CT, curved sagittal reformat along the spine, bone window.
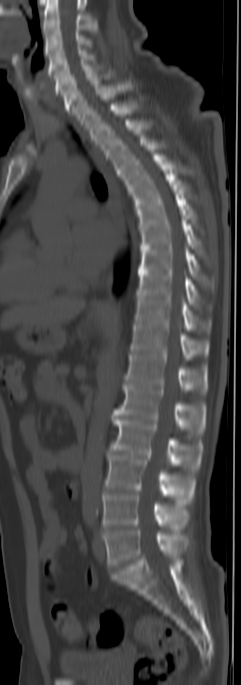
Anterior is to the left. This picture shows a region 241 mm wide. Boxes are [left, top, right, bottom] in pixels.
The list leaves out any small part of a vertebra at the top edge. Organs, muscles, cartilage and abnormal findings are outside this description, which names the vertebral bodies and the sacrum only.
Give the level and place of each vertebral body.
[{"structure": "C2", "location": "[43, 0, 60, 34] (only partly shown)"}, {"structure": "C3", "location": "[46, 30, 61, 49]"}, {"structure": "C4", "location": "[49, 49, 66, 66]"}, {"structure": "C5", "location": "[54, 70, 69, 85]"}, {"structure": "C6", "location": "[62, 83, 79, 104]"}, {"structure": "C7", "location": "[71, 100, 91, 116]"}, {"structure": "T1", "location": "[85, 115, 103, 135]"}, {"structure": "T2", "location": "[97, 130, 117, 150]"}, {"structure": "T3", "location": "[112, 149, 131, 170]"}, {"structure": "T4", "location": "[123, 165, 146, 186]"}, {"structure": "T5", "location": "[132, 184, 158, 204]"}, {"structure": "T6", "location": "[137, 204, 166, 224]"}, {"structure": "T7", "location": "[142, 225, 171, 249]"}, {"structure": "T8", "location": "[142, 250, 172, 269]"}, {"structure": "T9", "location": "[139, 275, 171, 294]"}, {"structure": "T10", "location": "[136, 300, 170, 324]"}, {"structure": "T11", "location": "[132, 325, 166, 349]"}, {"structure": "T12", "location": "[128, 355, 165, 384]"}, {"structure": "L1", "location": "[120, 385, 162, 419]"}, {"structure": "L2", "location": "[115, 420, 155, 454]"}, {"structure": "L3", "location": "[108, 455, 145, 489]"}, {"structure": "L4", "location": "[103, 495, 138, 524]"}, {"structure": "L5", "location": "[105, 530, 139, 564]"}, {"structure": "sacrum and coccyx", "location": "[112, 555, 212, 669]"}]